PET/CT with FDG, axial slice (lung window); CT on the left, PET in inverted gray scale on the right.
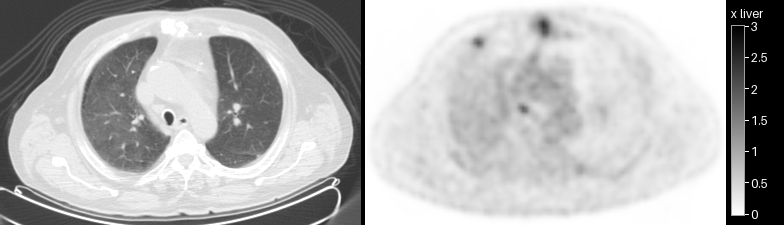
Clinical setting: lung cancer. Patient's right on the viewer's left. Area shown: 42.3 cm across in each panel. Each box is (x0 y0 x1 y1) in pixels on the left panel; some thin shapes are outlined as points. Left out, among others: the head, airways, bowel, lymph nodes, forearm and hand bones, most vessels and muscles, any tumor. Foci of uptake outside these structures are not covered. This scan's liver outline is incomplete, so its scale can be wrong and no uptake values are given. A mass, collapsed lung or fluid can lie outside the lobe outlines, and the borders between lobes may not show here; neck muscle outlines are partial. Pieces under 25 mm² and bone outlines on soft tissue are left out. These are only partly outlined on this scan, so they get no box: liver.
Chest.
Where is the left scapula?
Outline 310,141 314,143 314,146 311,149 303,151 293,166 274,177 267,177 260,183 256,183 261,177 274,176 291,166 298,158 302,144.
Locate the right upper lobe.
At (80 36 169 172).
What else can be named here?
Sternum: (161 19 187 36)
Right deep back muscles: (155 173 182 193)
Left deep back muscles: (191 173 217 190)
Vertebrae (parts of two levels): (171 131 199 155) and (189 156 214 176) and (160 158 182 178) and (177 169 191 185)
Left ribs: (229 29 249 39) and (268 55 285 82) and outline 284,137 285,140 273,160 250,177 219,174 199,155 202,148 210,160 224,168 246,169 258,164 277,140
Left lower lobe: (206 141 259 167)
Right scapula: outline 54,157 63,158 70,173 80,180 98,188 104,186 116,191 116,194 113,195 104,188 91,188 74,179 70,176 64,165 57,166 53,164 52,159
Right ribs: outline 106,44 109,49 103,52 93,63 80,88 80,79 83,76 86,67 and outline 84,143 91,154 116,178 100,172 87,159 81,150 and outline 168,151 171,153 171,158 161,168 159,173 154,178 141,183 145,175 166,159 166,153
Aorta: outline 161,63 166,66 170,64 179,72 169,73 173,81 163,87 164,91 168,92 178,83 190,95 204,101 209,112 213,114 216,126 210,138 201,138 194,132 182,102 161,98 148,83 147,73
Left upper lobe: (208 35 282 156)